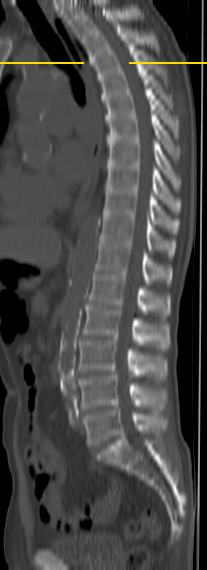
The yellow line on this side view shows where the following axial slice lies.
The line runs through the body of T4.
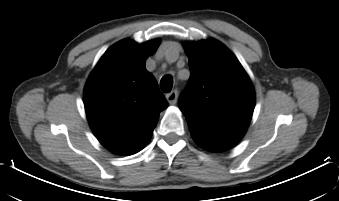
CT, axial slice, soft-tissue window.
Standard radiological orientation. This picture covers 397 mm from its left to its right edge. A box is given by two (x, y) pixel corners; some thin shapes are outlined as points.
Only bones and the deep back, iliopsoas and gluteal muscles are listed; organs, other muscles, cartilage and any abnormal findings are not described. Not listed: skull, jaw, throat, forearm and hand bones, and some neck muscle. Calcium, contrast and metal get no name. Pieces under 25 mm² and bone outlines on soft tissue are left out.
T4 at (158, 109)-(183, 134) and outline (183, 142) (184, 146) (173, 156) (169, 164) (167, 154) (158, 143) (171, 147). The part of T5 is at (145, 152)-(154, 161) and (159, 140)-(167, 145). Left rib 2: (236, 53)-(253, 78). Left rib 3: (252, 105)-(259, 123). The left rib 4 is at (230, 141)-(247, 156). Right rib 2: (92, 47)-(105, 66). Right rib 3: (78, 99)-(84, 118). The right rib 4 is at (87, 133)-(99, 149). Right rib 5: outline (155, 131) (158, 138) (142, 159) (126, 164) (113, 163) (121, 158) (132, 156) (148, 146) (153, 141). Sternum: (144, 22)-(189, 38). The left scapula is at outline (280, 114) (291, 115) (289, 123) (281, 123) (277, 127) (274, 138) (253, 154) (248, 169) (231, 171) (271, 138) (276, 119). Right scapula at outline (52, 124) (64, 124) (71, 144) (91, 156) (112, 176) (102, 177) (93, 161) (69, 145) (64, 133) (52, 132). Left paraspinal muscles: (174, 150)-(197, 169). The right paraspinal muscles are at (145, 151)-(167, 171).